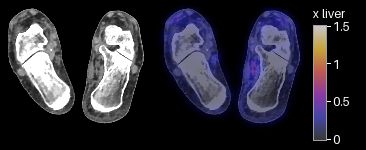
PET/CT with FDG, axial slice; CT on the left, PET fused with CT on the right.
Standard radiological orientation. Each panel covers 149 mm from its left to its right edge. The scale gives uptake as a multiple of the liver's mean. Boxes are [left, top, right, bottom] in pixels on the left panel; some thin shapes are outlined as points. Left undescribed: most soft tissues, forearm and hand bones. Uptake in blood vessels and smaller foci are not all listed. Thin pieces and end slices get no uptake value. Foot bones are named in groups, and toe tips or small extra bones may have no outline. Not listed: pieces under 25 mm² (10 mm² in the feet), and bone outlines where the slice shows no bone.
The slice passes through the ankles or feet.
Anatomy and uptake:
- Left tarsal bones: [91, 26, 133, 111]; mean uptake 0.1 times the liver's
- Right tarsal bones: [16, 24, 69, 109]; mean uptake 0.1 times the liver's